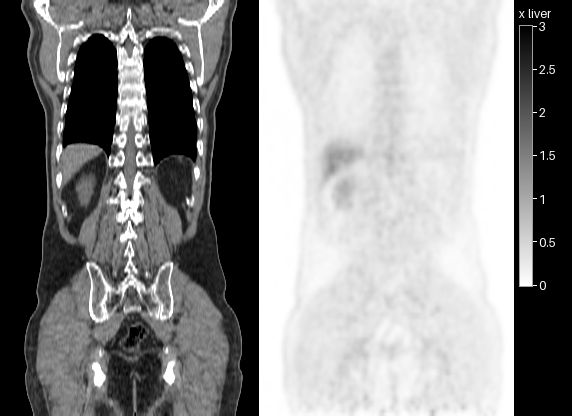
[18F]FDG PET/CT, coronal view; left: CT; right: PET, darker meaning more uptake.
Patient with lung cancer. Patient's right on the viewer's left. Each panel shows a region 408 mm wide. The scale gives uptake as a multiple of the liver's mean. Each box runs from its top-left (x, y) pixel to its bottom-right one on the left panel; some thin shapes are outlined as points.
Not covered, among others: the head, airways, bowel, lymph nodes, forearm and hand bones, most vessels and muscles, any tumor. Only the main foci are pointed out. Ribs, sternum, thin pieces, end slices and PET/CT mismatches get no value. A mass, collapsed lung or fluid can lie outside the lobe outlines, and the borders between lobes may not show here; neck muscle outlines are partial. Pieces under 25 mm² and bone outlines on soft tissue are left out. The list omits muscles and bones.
The plane lies in the back part of the trunk.
| Structure | Location | Uptake |
|---|---|---|
| right kidney | (77, 178) to (91, 202) | - |
| liver | (62, 144) to (101, 184) | mean uptake on this slice 1.0 times the whole liver's mean |
| left lower lobe | (144, 53) to (195, 162) | mean uptake 0.2 times the liver's |
| right lower lobe | (64, 50) to (117, 155) | mean uptake 0.2 times the liver's |
| left upper lobe | (145, 38) to (181, 58) | mean uptake 0.2 times the liver's |
| right upper lobe | (75, 34) to (113, 74) | mean uptake 0.2 times the liver's |